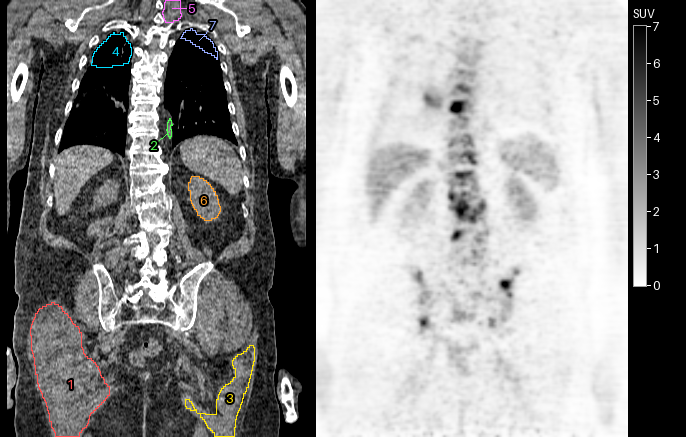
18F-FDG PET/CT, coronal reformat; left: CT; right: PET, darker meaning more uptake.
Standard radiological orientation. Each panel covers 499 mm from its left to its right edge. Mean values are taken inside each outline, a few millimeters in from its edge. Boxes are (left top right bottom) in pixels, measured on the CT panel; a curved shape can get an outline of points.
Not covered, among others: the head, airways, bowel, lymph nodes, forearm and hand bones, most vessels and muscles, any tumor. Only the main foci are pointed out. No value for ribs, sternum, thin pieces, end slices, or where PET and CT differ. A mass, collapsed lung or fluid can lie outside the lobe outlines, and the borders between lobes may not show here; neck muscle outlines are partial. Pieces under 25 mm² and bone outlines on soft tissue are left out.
The plane lies in the back part of the trunk.
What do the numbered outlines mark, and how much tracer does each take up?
1: right gluteus maximus, SUVmean 0.4
2: aorta
3: left gluteus maximus, SUVmean 0.5
4: right upper lobe, SUVmean 0.7
5: left deep back muscles, SUVmean 0.9
6: left kidney, SUVmean 2.0
7: left upper lobe, SUVmean 0.5
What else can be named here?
Right kidney: (93 180 119 205); SUVmean 2.0
Liver: (53 144 111 215); SUVmean 2.2
Left lower lobe: (164 39 236 145); SUVmean 0.5
Right lower lobe: (59 62 129 155); SUVmean 0.7
Spleen: (180 135 242 194); SUVmean 1.6
Right deep back muscles: (108 251 135 284) and (136 0 154 27); SUVmean 0.9
Left gluteus medius: (197 270 250 350); SUVmean 0.3
Right gluteus medius: (76 270 98 318); SUVmean 0.4
Left psoas: (173 204 184 245); SUVmean 0.6
Right psoas: (115 199 130 230); SUVmean 0.5
Left ilium: (178 261 212 331); SUVmean 1.8 away from the focus
Right ilium: (93 264 116 331); SUVmean 2.0 away from the focus
Sacrum: (113 287 178 329); SUVmean 1.4
Left humerus: (280 66 296 106); SUVmean 0.4
Right humerus: (10 62 27 102); SUVmean 0.7
Left scapula: outline 195,0 225,0 223,2 224,7 234,13 238,24 247,24 248,33 243,37 238,37 235,19 232,14 224,12 221,8 219,10 215,5 200,3; SUVmean 0.8
Right scapula: outline 107,0 112,1 105,7 86,10 76,24 75,31 69,31 66,27 65,23 67,19 79,19 83,9 90,6 101,6; SUVmean 1.1
Vertebrae (parts of 17 levels): (156 0 162 8) and (154 13 163 23) and (147 21 179 37) and (136 28 151 44) and (160 38 165 48) and (138 51 160 68) and (135 68 158 83) and (133 84 157 100) and (132 101 157 115) and (131 116 158 132) and (131 133 160 151) and (129 150 167 168) and (129 169 167 190) and (130 186 170 207) and (136 204 171 228) and (147 229 151 230) and (152 229 170 263) and (123 231 148 258) and (131 246 137 256) and (159 249 165 265) and (175 257 179 262) and (140 259 155 273) and outline 164,270 164,282 160,290 152,290 148,286 143,286 142,284 133,286 135,283 139,283 143,276 154,285 158,285 163,278 161,274 and (129 287 131 290); SUVmean 2.3 outside the foci
Right ribs: (103 21 137 38) and (89 36 97 46) and (135 47 142 57) and (80 56 85 68) and (72 79 79 91) and (65 101 71 115) and (55 129 61 143) and (49 163 53 175) and (48 195 51 205)
Left ribs: outline 185,23 198,24 199,26 200,24 202,26 204,26 205,24 213,30 215,37 210,31 200,29 196,25 195,27 193,25 191,27 183,27 and (178 24 181 29) and (169 39 173 46) and (218 45 224 53) and (161 53 166 63) and (220 62 226 72) and (158 68 162 76) and (224 83 229 91) and (228 103 234 113) and (232 122 237 134) and (240 146 245 158) and (244 176 248 185) and (242 204 246 217)
Focal uptake at the edge of the spine, at (133 99 149 117): peak above SUV 7, the top of the scale. There is a focus of increased uptake in the left ilium (peak above SUV 7, the top of the scale), at (184 279 194 290). Focal uptake at the edge of the spine, at (136 199 168 222): peak above SUV 7, the top of the scale. There is a focus of increased uptake in the spine (peak above SUV 7, the top of the scale), at (136 231 145 239). A focus of increased uptake lies in the spine, at (132 193 139 200); peak SUV 6.4 in this picture. There is a focus of increased uptake in the spine (peak SUV 6.2 in this picture), at (139 171 154 179).